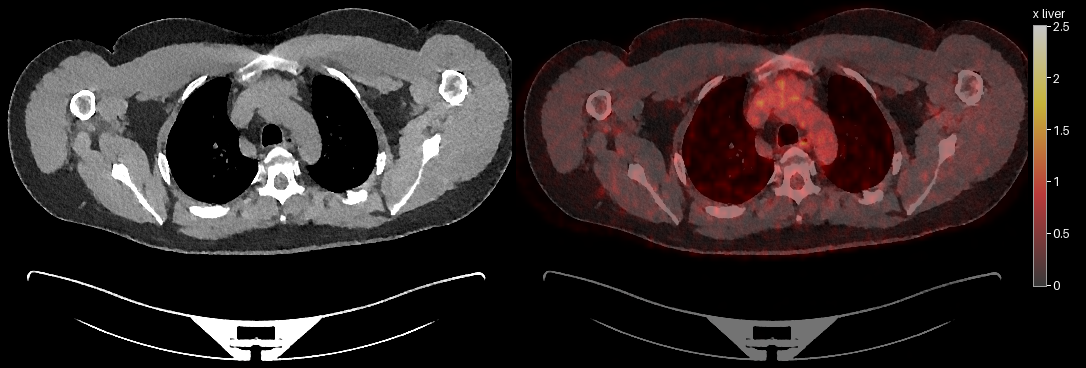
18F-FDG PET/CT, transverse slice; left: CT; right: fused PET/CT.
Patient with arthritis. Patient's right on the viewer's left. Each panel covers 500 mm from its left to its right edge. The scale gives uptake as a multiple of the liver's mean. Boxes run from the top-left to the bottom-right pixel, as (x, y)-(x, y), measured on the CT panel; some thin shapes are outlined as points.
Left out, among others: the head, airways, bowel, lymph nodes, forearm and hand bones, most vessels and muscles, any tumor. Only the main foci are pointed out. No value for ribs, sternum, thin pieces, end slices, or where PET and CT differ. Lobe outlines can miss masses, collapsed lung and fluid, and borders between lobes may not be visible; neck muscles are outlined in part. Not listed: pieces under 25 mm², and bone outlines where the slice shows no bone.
Chest.
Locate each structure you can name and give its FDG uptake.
Upper lobe of the left lung, (310, 75)-(378, 192), about 0.2 x liver. Upper lobe of the right lung (166, 76)-(257, 204): about 0.3 x liver. Aorta, (258, 93)-(321, 164), about 0.8 x liver. Left paraspinal muscles (286, 194)-(320, 218): about 0.3 x liver. The right paraspinal muscles are at (243, 196)-(277, 219), about 0.3 x liver. The left humerus is at (441, 69)-(467, 103), about 0.3 x liver. The right humerus is at (70, 89)-(94, 118), about 0.3 x liver. Left scapula, outline (434, 136) (440, 136) (438, 154) (424, 165) (420, 180) (410, 197) (393, 213) (393, 208) (418, 180) (424, 161) (424, 144), about 0.4 x liver. The right scapula is at outline (118, 164) (125, 165) (135, 190) (162, 223) (158, 223) (129, 187) (112, 177) (113, 165), about 0.4 x liver. The sternum is at (241, 53)-(295, 78). Vertebrae (parts of two levels): (270, 148)-(286, 155) and (261, 159)-(301, 206). Right ribs: (180, 77)-(203, 102) and (158, 156)-(170, 185) and (256, 166)-(264, 179) and (194, 205)-(230, 216). Left ribs at (329, 69)-(360, 99) and (377, 154)-(384, 175) and (295, 165)-(299, 175) and (341, 191)-(365, 204).